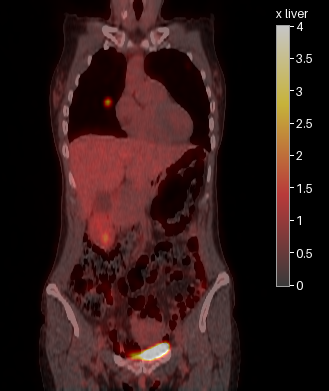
PET/CT with FDG, coronal slice; PET fused with CT.
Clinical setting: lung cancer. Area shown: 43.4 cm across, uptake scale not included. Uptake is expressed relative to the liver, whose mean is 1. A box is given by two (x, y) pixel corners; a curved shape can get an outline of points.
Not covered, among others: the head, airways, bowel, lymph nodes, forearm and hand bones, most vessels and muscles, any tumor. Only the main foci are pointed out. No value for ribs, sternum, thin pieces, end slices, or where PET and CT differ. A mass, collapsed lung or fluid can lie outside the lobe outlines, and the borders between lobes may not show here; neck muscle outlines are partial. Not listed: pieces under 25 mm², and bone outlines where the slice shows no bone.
The plane lies in the front part of the trunk.
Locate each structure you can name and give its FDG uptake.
Urinary bladder, (136, 344)-(165, 359), peak above 4 times the liver's mean, the top of the scale. Gallbladder, (93, 191)-(110, 212), mean uptake 0.7 times the liver's. Right kidney (88, 216)-(113, 240): mean uptake 1.3 times the liver's. The liver is at (70, 135)-(187, 218), mean uptake on this slice 0.9 times the whole liver's mean. Left lower lobe at (190, 128)-(209, 149). The right lower lobe is at (68, 125)-(83, 140). Right middle lobe, (70, 91)-(124, 137), mean uptake 0.2 times the liver's. The left upper lobe is at (144, 50)-(209, 140), mean uptake 0.2 times the liver's. The right upper lobe is at (77, 47)-(126, 90), mean uptake 0.2 times the liver's. Pancreas, (115, 185)-(146, 221), mean uptake 0.7 times the liver's. Stomach at outline (182, 153) (179, 165) (186, 166) (186, 168) (183, 168) (182, 171) (168, 171) (166, 177) (162, 177) (158, 181) (154, 196) (151, 199) (145, 199) (144, 202) (147, 181) (156, 178) (159, 172) (167, 169) (174, 160) (178, 160). The left thyroid lobe is at (139, 9)-(146, 27). Right thyroid lobe at (131, 9)-(136, 27). The myocardium is at outline (162, 103) (175, 103) (176, 106) (182, 106) (183, 109) (186, 109) (192, 119) (192, 134) (189, 135) (187, 140) (171, 140) (170, 137) (166, 137) (159, 130) (155, 121) (155, 113) (157, 106) (161, 106). The right atrium is at (115, 91)-(137, 127), mean uptake 0.7 times the liver's. The left ventricle is at (164, 109)-(189, 137), mean uptake 0.6 times the liver's. The right ventricle is at (130, 88)-(170, 143), mean uptake 0.7 times the liver's. Aorta (127, 59)-(143, 99): mean uptake 0.7 times the liver's. Left external iliac or femoral artery at (178, 322)-(181, 331). Right external iliac or femoral artery at (95, 328)-(99, 337). Right common iliac artery: (133, 247)-(138, 255). Left external iliac or femoral vein at (174, 332)-(181, 346). Right external iliac or femoral vein: (97, 335)-(104, 349). Pulmonary artery: (145, 78)-(160, 87). Left gluteus medius, (212, 291)-(228, 340), mean uptake 0.2 times the liver's. The right gluteus medius is at (46, 310)-(58, 349), mean uptake 0.3 times the liver's. The left gluteus minimus is at (207, 297)-(218, 343), mean uptake 0.2 times the liver's. The right gluteus minimus is at (54, 300)-(69, 337), mean uptake 0.2 times the liver's. Left iliopsoas (182, 294)-(207, 365): mean uptake 0.3 times the liver's. Right iliopsoas, (74, 310)-(95, 365), mean uptake 0.3 times the liver's. Left ilium, outline (220, 272) (225, 272) (228, 275) (228, 281) (226, 284) (221, 284) (212, 294) (208, 303) (208, 312) (205, 316) (204, 331) (200, 331) (199, 319) (201, 310), mean uptake 0.4 times the liver's. Left pubic bone, outline (166, 350) (170, 350) (169, 359) (166, 359) (165, 362) (160, 362) (159, 365) (156, 365) (152, 371) (146, 374) (143, 371) (142, 360) (158, 360) (161, 353) (165, 353), mean uptake 0.7 times the liver's. Right ilium outline (48, 285) (55, 285) (60, 296) (68, 303) (78, 328) (78, 334) (75, 334) (72, 322) (64, 309) (64, 303) (57, 299) (56, 296) (52, 296) (51, 293) (47, 293) (46, 288): mean uptake 0.5 times the liver's. Right pubic bone, (114, 357)-(140, 374), mean uptake 0.7 times the liver's. Left clavicle (150, 28)-(167, 46): mean uptake 0.5 times the liver's. Right clavicle (103, 25)-(124, 46): mean uptake 0.6 times the liver's. Sternum at (142, 41)-(151, 49) and (127, 41)-(131, 46). Right ribs at (104, 41)-(107, 46) and (88, 56)-(91, 65) and (75, 75)-(78, 87) and (69, 91)-(72, 102) and (64, 106)-(68, 115) and (63, 122)-(66, 134) and (63, 144)-(67, 159) and (70, 172)-(74, 187). The left ribs are at (188, 53)-(191, 58) and (201, 72)-(204, 80) and (206, 88)-(210, 96) and (210, 103)-(214, 112) and (209, 119)-(212, 130) and (211, 138)-(214, 149) and (207, 166)-(210, 180).
A focus of increased uptake lies in the right lung field, in or next to the right middle lobe, at (104, 97)-(111, 105); peak uptake 2.9 times the liver's mean.